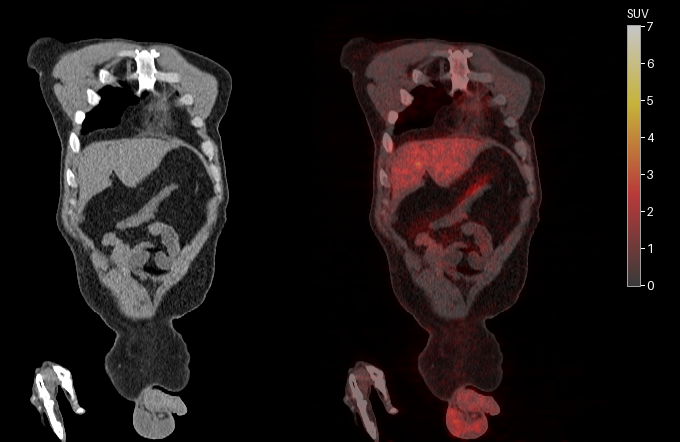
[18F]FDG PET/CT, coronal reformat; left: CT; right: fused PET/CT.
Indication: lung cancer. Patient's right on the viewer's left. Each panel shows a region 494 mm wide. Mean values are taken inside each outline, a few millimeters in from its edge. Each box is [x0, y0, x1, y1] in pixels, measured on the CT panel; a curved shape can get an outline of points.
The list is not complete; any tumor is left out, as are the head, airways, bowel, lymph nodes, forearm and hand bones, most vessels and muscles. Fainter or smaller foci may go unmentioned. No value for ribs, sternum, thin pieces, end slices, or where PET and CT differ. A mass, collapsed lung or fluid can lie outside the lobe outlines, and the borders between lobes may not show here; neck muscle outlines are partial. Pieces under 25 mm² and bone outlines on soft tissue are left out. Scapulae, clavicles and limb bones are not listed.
The plane lies in the front part of the trunk.
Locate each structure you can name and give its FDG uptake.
Liver [78, 139, 179, 205]: SUVmean 1.8. The right middle lobe is at [82, 94, 136, 132], SUVmean 0.3. The right upper lobe is at [103, 88, 128, 95]. The sternum is at [135, 51, 155, 91]. Right ribs at [100, 71, 106, 81] and [88, 90, 100, 104] and [76, 112, 84, 123] and [70, 135, 79, 151] and [67, 170, 72, 183].